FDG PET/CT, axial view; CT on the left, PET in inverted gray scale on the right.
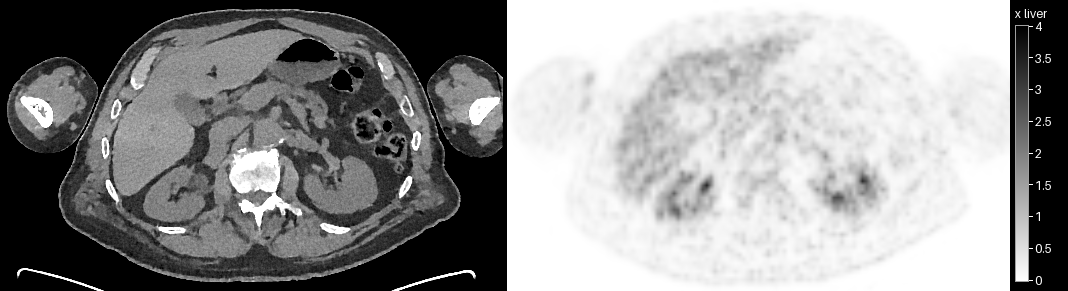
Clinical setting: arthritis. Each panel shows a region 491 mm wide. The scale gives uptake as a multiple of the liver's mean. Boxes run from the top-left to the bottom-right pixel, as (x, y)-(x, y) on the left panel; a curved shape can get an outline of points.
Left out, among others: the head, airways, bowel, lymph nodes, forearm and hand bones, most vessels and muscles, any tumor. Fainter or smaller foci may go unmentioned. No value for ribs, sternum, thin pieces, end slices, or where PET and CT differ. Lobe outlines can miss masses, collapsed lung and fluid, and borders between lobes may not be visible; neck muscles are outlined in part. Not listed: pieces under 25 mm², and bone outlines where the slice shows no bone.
Abdominal level.
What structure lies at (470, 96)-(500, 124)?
Left humerus, mean uptake 0.2 times the liver's.
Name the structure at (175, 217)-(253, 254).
Right deep back muscles, mean uptake 0.2 times the liver's.
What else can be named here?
Left deep back muscles: (265, 215)-(333, 256); mean uptake 0.2 times the liver's
Left ribs: (400, 97)-(413, 116) and (412, 132)-(419, 150) and (399, 177)-(411, 197) and (320, 223)-(347, 233)
Left kidney: (304, 156)-(378, 213); mean uptake 1.4 times the liver's
Pancreas: outline (267, 79) (302, 87) (320, 96) (326, 107) (323, 126) (316, 124) (312, 111) (306, 106) (306, 99) (300, 95) (241, 98) (252, 85); mean uptake 0.6 times the liver's
Left psoas: (283, 165)-(294, 194)
Gallbladder: (174, 91)-(203, 123); mean uptake 0.5 times the liver's
Portal and splenic vein: outline (275, 95) (297, 99) (305, 107) (305, 120) (299, 120) (282, 98) (254, 109) (244, 106) (240, 101) (244, 98) (269, 98)
Right psoas: (215, 171)-(230, 202); mean uptake 0.2 times the liver's
Vertebra: (231, 151)-(301, 224); mean uptake 0.7 times the liver's
Liver: outline (264, 30) (291, 30) (300, 35) (281, 47) (251, 80) (223, 87) (208, 97) (197, 98) (188, 90) (175, 93) (173, 106) (191, 125) (191, 144) (180, 158) (136, 192) (130, 195) (118, 192) (112, 172) (115, 131) (121, 114) (146, 86) (155, 67) (170, 54) (186, 48) (199, 48) (221, 39); here 1.0 times the whole liver's mean
Right ribs: (131, 75)-(142, 90) and (111, 100)-(121, 119) and (102, 138)-(108, 157) and (106, 182)-(117, 202) and (160, 228)-(185, 233)
Right kidney: (143, 167)-(203, 221); mean uptake 1.3 times the liver's
Aorta: (255, 121)-(283, 143); mean uptake 0.9 times the liver's
Inferior vena cava: (209, 116)-(243, 146); mean uptake 0.8 times the liver's
Right humerus: (20, 94)-(53, 126); mean uptake 0.3 times the liver's
Stomach: (267, 36)-(340, 84); mean uptake 0.2 times the liver's
On PET there is increased uptake at (325, 193)-(336, 203) and (352, 174)-(361, 189), in or next to the left kidney (brightest of these: peak uptake 3.2 times the liver's mean). Increased uptake in or close to the right kidney lies at (164, 206)-(172, 215) and (193, 180)-(203, 192); highest among them: peak uptake 3.3 times the liver's mean.